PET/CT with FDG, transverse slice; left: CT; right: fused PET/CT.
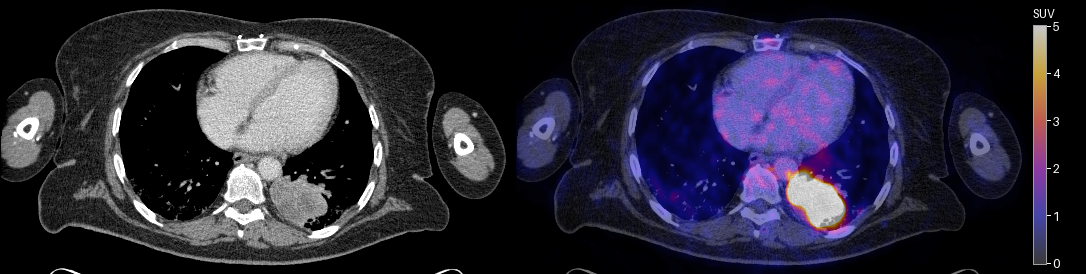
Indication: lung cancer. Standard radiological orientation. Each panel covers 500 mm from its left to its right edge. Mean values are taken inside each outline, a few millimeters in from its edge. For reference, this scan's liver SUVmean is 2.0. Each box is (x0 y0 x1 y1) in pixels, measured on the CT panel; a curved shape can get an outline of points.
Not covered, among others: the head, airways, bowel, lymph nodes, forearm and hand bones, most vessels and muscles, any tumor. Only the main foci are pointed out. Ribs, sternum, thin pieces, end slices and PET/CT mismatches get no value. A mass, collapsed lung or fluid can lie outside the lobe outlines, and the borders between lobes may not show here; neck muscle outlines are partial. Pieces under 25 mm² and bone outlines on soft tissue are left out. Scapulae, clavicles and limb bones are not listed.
Chest.
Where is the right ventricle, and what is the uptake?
At (217 53 297 105); SUVmean 1.2, below the liver.
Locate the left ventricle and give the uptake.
At (255 65 325 142); SUVmean 1.3, below the liver.
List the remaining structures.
Vertebra: (228 166 262 202) and (226 211 262 224); SUVmean 0.9
Right middle lobe: (120 46 222 152); SUVmean 0.4, well below the liver
Right lower lobe: (121 130 231 219); SUVmean 0.7, well below the liver
Aorta: (258 157 280 179); SUVmean 1.5, below the liver
Sternum: (237 35 265 50)
Left upper lobe: (308 71 373 156); SUVmean 0.6, well below the liver
Myocardium: outline 303,59 320,59 333,68 336,96 323,129 310,141 291,149 284,143 308,130 320,115 326,98 323,71 317,65 304,65 292,73 280,92 261,104 256,113 252,112 251,103 281,69; SUVmean 1.1, below the liver
Left atrium: (237 117 283 150); SUVmean 1.3, below the liver
Left ribs: (321 51 350 75) and (369 106 377 127) and (374 143 380 165) and (358 182 373 209) and (309 226 336 238)
Right ribs: (164 42 176 52) and (126 63 142 85) and (112 108 120 135) and (114 156 123 182) and (215 194 228 212) and (135 202 162 225)
Left deep back muscles: (248 222 290 244); SUVmean 0.6
Right deep back muscles: (194 219 236 238); SUVmean 0.4
Left lower lobe: (283 150 373 224); SUVmean 0.7, well below the liver
Right atrium: (195 82 248 145); SUVmean 1.2, below the liver
Increased uptake in the chest, left of the midline, next to the left lower lobe covers (270 168 329 229) (peak above SUV 5, the top of the scale).